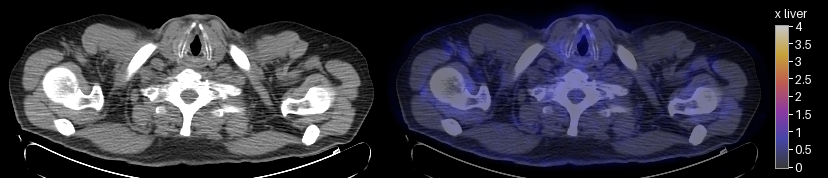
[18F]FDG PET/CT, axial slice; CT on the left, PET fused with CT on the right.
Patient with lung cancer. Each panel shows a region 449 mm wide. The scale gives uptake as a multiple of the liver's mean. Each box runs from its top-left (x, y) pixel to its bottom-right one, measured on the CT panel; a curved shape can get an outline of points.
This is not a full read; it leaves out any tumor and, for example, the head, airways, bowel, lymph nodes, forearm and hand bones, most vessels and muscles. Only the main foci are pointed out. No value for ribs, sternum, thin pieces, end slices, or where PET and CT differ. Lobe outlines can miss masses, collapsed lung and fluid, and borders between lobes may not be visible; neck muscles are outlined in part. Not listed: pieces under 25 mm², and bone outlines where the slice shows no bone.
The slice passes through the thoracic inlet.
| Structure | Location | Uptake |
|---|---|---|
| left deep back muscles | (193, 109) to (218, 134) | mean uptake 0.3 times the liver's |
| right deep back muscles | (156, 106) to (181, 130) | mean uptake 0.3 times the liver's |
| left clavicle | (232, 47) to (249, 70) | - |
| right clavicle | (128, 45) to (154, 77) | - |
| left humerus | (312, 84) to (336, 109) | - |
| right humerus | (42, 66) to (79, 107) | mean uptake 0.2 times the liver's |
| left scapula | (281, 88) to (324, 116) and (303, 125) to (320, 144) | mean uptake 0.4 times the liver's |
| right scapula | (68, 85) to (102, 109) and (53, 119) to (73, 134) | mean uptake 0.4 times the liver's |
| vertebrae (parts of three levels) | (174, 69) to (200, 83) and outline (175, 82) (183, 85) (201, 82) (208, 90) (223, 97) (209, 100) (192, 114) (188, 135) (180, 132) (184, 116) (177, 105) (166, 99) (151, 99) (159, 89) (168, 89) and (156, 107) to (163, 112) and (213, 109) to (222, 116) | mean uptake 0.4 times the liver's |
| right rib | (143, 86) to (159, 99) | - |
| left ribs | (215, 84) to (240, 96) and (222, 104) to (240, 112) | - |